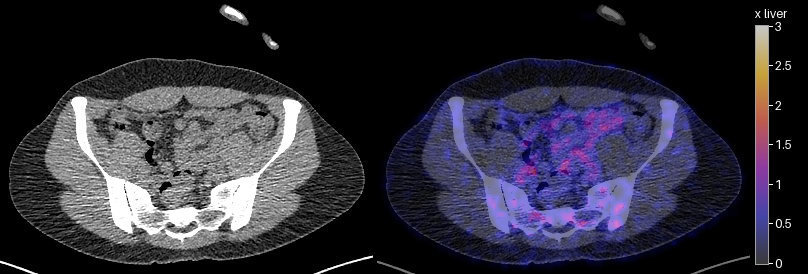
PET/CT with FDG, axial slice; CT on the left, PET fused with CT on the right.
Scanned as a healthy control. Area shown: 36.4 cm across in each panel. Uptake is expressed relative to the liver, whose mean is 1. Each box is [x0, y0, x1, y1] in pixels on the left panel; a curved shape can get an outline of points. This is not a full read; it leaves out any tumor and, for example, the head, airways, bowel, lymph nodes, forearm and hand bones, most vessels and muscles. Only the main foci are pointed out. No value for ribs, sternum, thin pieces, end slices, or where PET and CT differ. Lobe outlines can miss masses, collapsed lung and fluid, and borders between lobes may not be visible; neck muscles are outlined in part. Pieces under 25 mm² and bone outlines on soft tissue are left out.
Pelvic level.
[{"structure": "left iliac artery", "location": "[217, 159, 223, 167]"}, {"structure": "left iliac vein", "location": "[211, 167, 225, 178]"}, {"structure": "right iliac vein", "location": "[137, 167, 147, 175]"}, {"structure": "left deep back muscles", "location": "[191, 233, 213, 244]"}, {"structure": "right deep back muscles", "location": "[151, 235, 177, 246]"}, {"structure": "left gluteus maximus", "location": "outline 295,194 299,204 290,215 256,234 238,237 255,218", "uptake": "mean uptake 0.2 times the liver's"}, {"structure": "right gluteus maximus", "location": "outline 63,190 76,194 87,208 134,239 133,243 106,237 67,212 58,200 58,193", "uptake": "mean uptake 0.2 times the liver's"}, {"structure": "left gluteus medius", "location": "[255, 122, 317, 207]", "uptake": "mean uptake 0.2 times the liver's"}, {"structure": "right gluteus medius", "location": "[46, 125, 108, 210]", "uptake": "mean uptake 0.2 times the liver's"}, {"structure": "right gluteus minimus", "location": "[66, 111, 83, 157]"}, {"structure": "left iliopsoas", "location": "[218, 118, 285, 173]", "uptake": "mean uptake 0.2 times the liver's"}, {"structure": "right iliopsoas", "location": "[87, 124, 143, 177]", "uptake": "mean uptake 0.2 times the liver's"}, {"structure": "left ilium", "location": "outline 285,99 294,99 300,104 293,140 259,174 247,223 232,229 232,199 238,189 237,179 250,176 264,165 285,138", "uptake": "mean uptake 0.6 times the liver's"}, {"structure": "right ilium", "location": "outline 77,96 86,99 86,138 91,150 112,176 127,182 123,184 123,190 119,186 112,203 114,207 123,208 125,193 131,213 131,232 115,223 108,182 78,143 77,116 72,106 72,99", "uptake": "mean uptake 0.5 times the liver's"}, {"structure": "sacrum", "location": "[126, 181, 237, 241]", "uptake": "mean uptake 0.7 times the liver's"}]